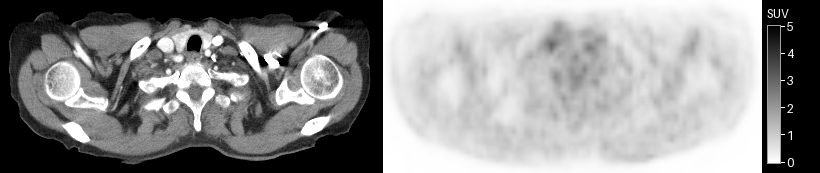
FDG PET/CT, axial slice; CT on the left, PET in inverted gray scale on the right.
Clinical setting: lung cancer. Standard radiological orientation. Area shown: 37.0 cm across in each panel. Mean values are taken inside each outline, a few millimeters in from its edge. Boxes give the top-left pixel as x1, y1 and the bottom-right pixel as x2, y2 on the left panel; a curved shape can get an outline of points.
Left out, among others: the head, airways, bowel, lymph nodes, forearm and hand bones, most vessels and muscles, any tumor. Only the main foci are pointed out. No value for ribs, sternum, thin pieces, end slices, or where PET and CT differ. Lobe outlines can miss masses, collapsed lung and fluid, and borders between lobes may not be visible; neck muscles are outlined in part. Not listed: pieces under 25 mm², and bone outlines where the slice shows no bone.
Lower neck and top of the chest.
Left thyroid lobe at x1=191 y1=29 x2=211 y2=48. Right thyroid lobe at x1=172 y1=30 x2=190 y2=51. Left deep back muscles x1=203 y1=104 x2=225 y2=129: SUVmean about 1.1. Right deep back muscles, x1=167 y1=107 x2=191 y2=129, SUVmean about 1.1. Left clavicle at x1=239 y1=42 x2=260 y2=73. Right clavicle: x1=130 y1=37 x2=150 y2=59. Left humerus x1=300 y1=56 x2=342 y2=99: SUVmean about 0.6. The right humerus is at x1=45 y1=62 x2=80 y2=101, SUVmean about 0.6. The left scapula is at x1=275 y1=80 x2=316 y2=104 and x1=301 y1=116 x2=330 y2=135, SUVmean about 1.0. Right scapula x1=63 y1=88 x2=107 y2=109 and x1=63 y1=122 x2=88 y2=141: SUVmean about 0.9. The vertebrae (parts of two levels) are at x1=178 y1=68 x2=209 y2=87 and outline 206,90 214,92 200,110 200,129 197,130 193,126 195,114 192,108 178,96 188,96 190,101 199,102 and x1=177 y1=91 x2=186 y2=95 and x1=217 y1=94 x2=228 y2=106 and x1=163 y1=101 x2=179 y2=112, SUVmean about 1.9. Right ribs: x1=140 y1=73 x2=176 y2=92 and x1=146 y1=99 x2=163 y2=109. The left ribs are at x1=211 y1=71 x2=248 y2=84 and x1=231 y1=94 x2=240 y2=100.